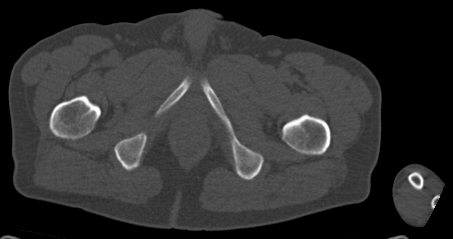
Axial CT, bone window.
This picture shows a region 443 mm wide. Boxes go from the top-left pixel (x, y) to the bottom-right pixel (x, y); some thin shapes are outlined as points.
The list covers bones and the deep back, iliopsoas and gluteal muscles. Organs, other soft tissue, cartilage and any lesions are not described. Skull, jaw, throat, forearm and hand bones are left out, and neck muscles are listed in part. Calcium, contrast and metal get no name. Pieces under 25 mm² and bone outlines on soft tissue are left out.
Pelvic level.
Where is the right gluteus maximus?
At (39, 144) to (160, 200).
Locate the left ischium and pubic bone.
Outline (202, 78) (207, 79) (217, 95) (238, 141) (263, 156) (260, 171) (249, 180) (236, 172) (233, 152) (202, 89).
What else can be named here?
Right femur: (49, 95) to (101, 140)
Left iliopsoas: (290, 95) to (307, 109)
Right ischium: (114, 132) to (146, 171)
Left gluteus maximus: (204, 161) to (341, 209)
Right pubic bone: outline (187, 76) (190, 78) (190, 83) (184, 94) (160, 117) (154, 117) (165, 99)
Right iliopsoas: (79, 72) to (101, 95)
Left femur: (281, 114) to (330, 155)